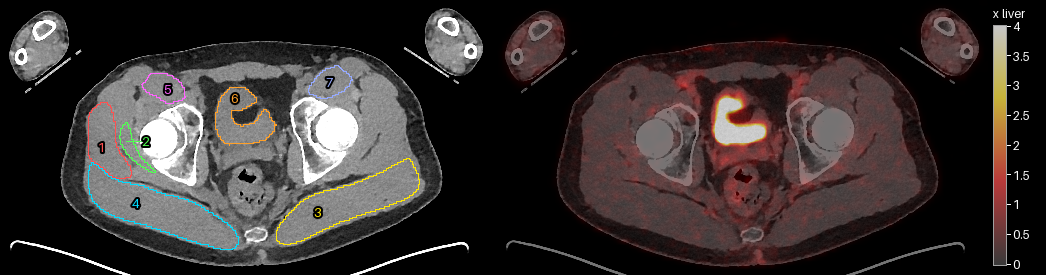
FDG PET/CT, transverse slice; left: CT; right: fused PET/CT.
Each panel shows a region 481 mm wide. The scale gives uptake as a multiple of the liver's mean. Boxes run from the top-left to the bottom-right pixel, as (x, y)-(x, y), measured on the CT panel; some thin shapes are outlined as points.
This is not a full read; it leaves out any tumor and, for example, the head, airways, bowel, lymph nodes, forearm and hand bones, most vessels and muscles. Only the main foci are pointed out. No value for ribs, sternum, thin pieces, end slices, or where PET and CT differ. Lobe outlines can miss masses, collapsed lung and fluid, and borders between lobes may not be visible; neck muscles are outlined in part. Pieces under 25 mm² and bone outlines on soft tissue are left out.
Pelvic level.
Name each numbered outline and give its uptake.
1: right gluteus medius, mean uptake 0.2 times the liver's
2: right gluteus minimus, mean uptake 0.4 times the liver's
3: left gluteus maximus, mean uptake 0.2 times the liver's
4: right gluteus maximus, mean uptake 0.2 times the liver's
5: right iliopsoas, mean uptake 0.2 times the liver's
6: urinary bladder, peak above 4 times the liver's mean, the top of the scale
7: left iliopsoas, mean uptake 0.3 times the liver's
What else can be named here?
Left external iliac or femoral artery: (305, 72)-(313, 81)
Right external iliac or femoral artery: (182, 79)-(190, 86)
Left external iliac or femoral vein: (296, 79)-(305, 94)
Right external iliac or femoral vein: (189, 85)-(201, 97)
Left gluteus medius: (357, 96)-(409, 174); mean uptake 0.2 times the liver's
Left gluteus minimus: outline (368, 95) (373, 99) (375, 137) (361, 160) (355, 166) (345, 167) (362, 138); mean uptake 0.3 times the liver's
Left hip bone around the acetabulum: (290, 97)-(346, 183); mean uptake 0.2 times the liver's
Right ilium and acetabulum: (151, 103)-(202, 186); mean uptake 0.1 times the liver's
Coccyx or lowest sacrum: (249, 227)-(265, 240)
Left femur: (315, 106)-(359, 149); mean uptake 0.1 times the liver's
Right femur: (138, 118)-(177, 157); mean uptake 0.1 times the liver's